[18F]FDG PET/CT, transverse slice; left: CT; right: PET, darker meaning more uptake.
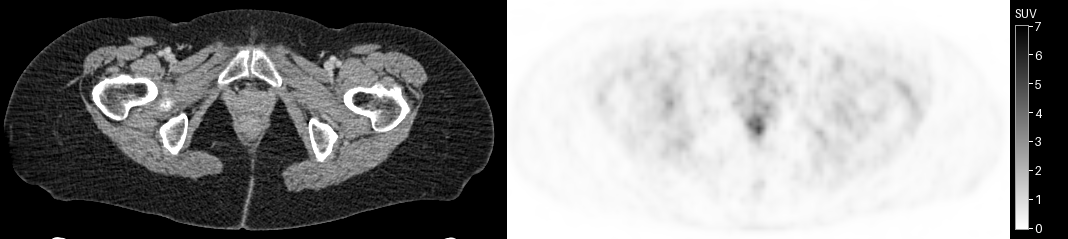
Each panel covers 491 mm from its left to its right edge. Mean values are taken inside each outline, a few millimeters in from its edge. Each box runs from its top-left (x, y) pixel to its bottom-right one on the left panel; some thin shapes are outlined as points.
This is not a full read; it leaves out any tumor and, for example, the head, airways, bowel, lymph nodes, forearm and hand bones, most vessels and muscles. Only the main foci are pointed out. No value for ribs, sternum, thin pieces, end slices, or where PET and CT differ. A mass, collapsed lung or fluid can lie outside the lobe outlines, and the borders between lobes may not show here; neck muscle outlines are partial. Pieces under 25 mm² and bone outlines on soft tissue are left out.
Pelvic level.
The left gluteus maximus is at (286, 135) to (399, 189), mean SUV 0.6. Right gluteus maximus outline (101, 121) (134, 130) (171, 155) (200, 153) (211, 156) (220, 168) (211, 174) (193, 177) (155, 171) (115, 145) (101, 128): mean SUV 0.6. Left iliopsoas muscle (340, 58) to (371, 80): mean SUV 0.8. The right iliopsoas muscle is at (134, 55) to (160, 74), mean SUV 1.0. The left ischium is at (309, 118) to (336, 160), mean SUV 1.0. Left pubis, (251, 49) to (280, 88), mean SUV 1.4. The right ischium is at (160, 113) to (187, 154), mean SUV 1.2. The right pubis is at (218, 50) to (248, 85), mean SUV 1.4. Left femur, (343, 84) to (408, 131), mean SUV 0.6. The right femur is at (93, 74) to (157, 119), mean SUV 0.6.
There is increased uptake outside the named organs at (249, 125) to (253, 132) (SUV up to 5.1 here).